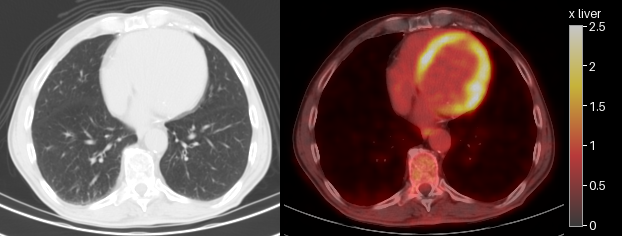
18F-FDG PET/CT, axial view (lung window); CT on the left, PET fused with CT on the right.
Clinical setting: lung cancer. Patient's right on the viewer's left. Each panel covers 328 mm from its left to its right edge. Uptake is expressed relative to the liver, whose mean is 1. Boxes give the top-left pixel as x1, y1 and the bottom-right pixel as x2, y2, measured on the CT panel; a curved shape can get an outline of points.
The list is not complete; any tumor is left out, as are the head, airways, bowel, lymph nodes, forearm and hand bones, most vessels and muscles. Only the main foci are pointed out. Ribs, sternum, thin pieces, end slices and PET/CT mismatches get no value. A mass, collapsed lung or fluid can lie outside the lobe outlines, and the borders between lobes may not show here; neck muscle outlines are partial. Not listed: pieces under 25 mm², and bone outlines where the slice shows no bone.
Thoracic level.
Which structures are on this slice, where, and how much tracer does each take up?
[{"structure": "left lower lobe", "location": "x1=160 y1=104 x2=251 y2=201", "uptake": "mean uptake 0.2 times the liver's"}, {"structure": "right lower lobe", "location": "x1=32 y1=101 x2=137 y2=205", "uptake": "mean uptake 0.2 times the liver's"}, {"structure": "right middle lobe", "location": "x1=32 y1=34 x2=116 y2=124", "uptake": "mean uptake 0.2 times the liver's"}, {"structure": "left upper lobe", "location": "x1=184 y1=34 x2=247 y2=116", "uptake": "mean uptake 0.2 times the liver's"}, {"structure": "myocardium", "location": "outline 186,41 197,47 204,57 207,72 205,87 190,109 179,114 168,114 163,109 183,103 196,89 199,66 195,55 185,48 173,48 141,80 139,89 135,79 161,47 172,42", "uptake": "mean uptake 1.2 times the liver's"}, {"structure": "left atrium", "location": "x1=131 y1=92 x2=160 y2=122", "uptake": "mean uptake 0.9 times the liver's"}, {"structure": "right atrium", "location": "x1=101 y1=62 x2=132 y2=114", "uptake": "mean uptake 0.8 times the liver's"}, {"structure": "left ventricle", "location": "x1=140 y1=49 x2=198 y2=108", "uptake": "mean uptake 1.0 times the liver's"}, {"structure": "right ventricle", "location": "x1=113 y1=29 x2=188 y2=81", "uptake": "mean uptake 1.3 times the liver's"}, {"structure": "aorta", "location": "x1=145 y1=129 x2=167 y2=152", "uptake": "mean uptake 0.8 times the liver's"}, {"structure": "left deep back muscles", "location": "x1=148 y1=200 x2=191 y2=216", "uptake": "mean uptake 0.5 times the liver's"}, {"structure": "right deep back muscles", "location": "x1=100 y1=202 x2=140 y2=217", "uptake": "mean uptake 0.4 times the liver's"}, {"structure": "sternum", "location": "x1=121 y1=16 x2=147 y2=30"}, {"structure": "vertebrae (parts of two levels)", "location": "x1=114 y1=149 x2=158 y2=205 and x1=137 y1=199 x2=148 y2=210", "uptake": "mean uptake 1.1 times the liver's"}, {"structure": "right ribs", "location": "x1=34 y1=67 x2=49 y2=90 and x1=25 y1=108 x2=32 y2=129 and x1=27 y1=144 x2=35 y2=163 and x1=41 y1=181 x2=57 y2=202 and outline 124,183 124,189 113,202 92,208 95,203 114,192 119,191"}, {"structure": "left ribs", "location": "x1=233 y1=62 x2=247 y2=85 and x1=249 y1=107 x2=257 y2=127 and x1=249 y1=143 x2=256 y2=164 and outline 157,179 173,193 185,198 185,202 168,197 156,186 155,183 and x1=212 y1=182 x2=241 y2=207"}]